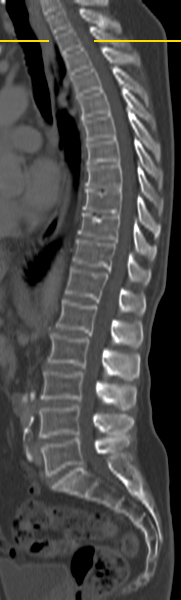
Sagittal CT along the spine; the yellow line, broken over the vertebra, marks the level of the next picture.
The line crosses the T2 vertebral body.
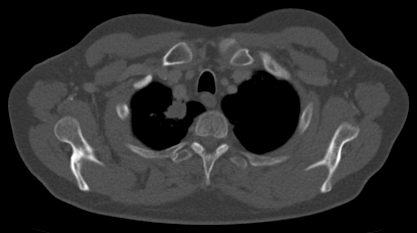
Transverse CT slice, bone window.
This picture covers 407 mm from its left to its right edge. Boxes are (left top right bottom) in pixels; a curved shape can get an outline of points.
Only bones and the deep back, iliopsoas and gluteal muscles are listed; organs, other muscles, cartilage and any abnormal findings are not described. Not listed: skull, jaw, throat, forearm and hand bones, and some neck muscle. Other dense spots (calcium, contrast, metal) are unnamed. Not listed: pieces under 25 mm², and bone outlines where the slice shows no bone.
Structures:
- T2 vertebra: (195 111 226 136) and outline 226,147 228,149 214,160 209,170 208,183 206,183 207,176 204,170 203,157 193,148 199,148 204,153 211,154
- Part of T3: (173 150 191 161) and (230 157 246 166) and (192 142 203 149) and (216 144 226 149)
- Left 1st rib: (259 51 289 79)
- Left 2nd rib: (298 105 311 132)
- Left 3rd rib: (249 156 286 164)
- Right 1st rib: (133 74 151 89)
- Right 2nd rib: (116 105 128 119)
- Right 3rd rib: (127 143 185 156)
- Sternum: (220 39 237 51)
- Left clavicle: (230 47 253 65)
- Right clavicle: (161 42 191 65)
- Left scapula: outline 343,122 356,126 358,133 342,146 330,189 322,192 320,187 327,170 324,167 308,168 323,156 333,133
- Right scapula: (54 116 99 190)
- Left deep back muscles: (213 159 245 183)
- Right deep back muscles: (170 156 203 181)